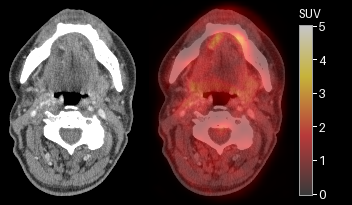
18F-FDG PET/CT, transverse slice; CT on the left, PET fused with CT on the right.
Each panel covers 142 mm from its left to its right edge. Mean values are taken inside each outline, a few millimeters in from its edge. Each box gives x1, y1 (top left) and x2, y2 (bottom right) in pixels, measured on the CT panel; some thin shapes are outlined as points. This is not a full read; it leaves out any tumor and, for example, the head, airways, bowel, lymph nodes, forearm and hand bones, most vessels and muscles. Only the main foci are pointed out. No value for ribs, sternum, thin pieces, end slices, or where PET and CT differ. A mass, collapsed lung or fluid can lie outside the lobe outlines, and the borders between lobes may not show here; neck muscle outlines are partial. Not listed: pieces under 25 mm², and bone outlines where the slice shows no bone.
Level of the middle cervical spine.
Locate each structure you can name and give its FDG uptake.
[{"structure": "cervical vertebra", "location": "x1=44 y1=112 x2=103 y2=154", "uptake": "SUVmean 1.1"}]